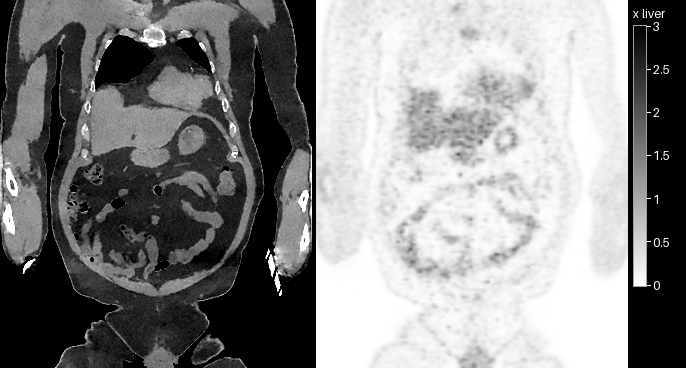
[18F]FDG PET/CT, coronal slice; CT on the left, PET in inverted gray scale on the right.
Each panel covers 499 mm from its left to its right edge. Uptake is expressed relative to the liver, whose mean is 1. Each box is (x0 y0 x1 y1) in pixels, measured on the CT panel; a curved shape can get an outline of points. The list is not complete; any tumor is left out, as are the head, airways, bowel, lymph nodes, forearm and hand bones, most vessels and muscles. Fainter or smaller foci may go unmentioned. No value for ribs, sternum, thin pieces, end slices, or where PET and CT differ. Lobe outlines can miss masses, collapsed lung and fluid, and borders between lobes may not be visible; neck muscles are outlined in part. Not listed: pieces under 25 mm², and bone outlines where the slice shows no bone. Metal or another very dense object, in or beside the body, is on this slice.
The plane lies in the front part of the trunk.
| Structure | Location | Uptake |
|---|---|---|
| liver | (90 85 189 154) | here 1.0 times the whole liver's mean |
| right middle lobe | (94 55 143 87) | mean uptake 0.2 times the liver's |
| left upper lobe | (177 38 210 70) | mean uptake 0.2 times the liver's |
| right upper lobe | (103 35 153 64) | mean uptake 0.2 times the liver's |
| stomach | (131 148 169 167) and (179 124 204 153) | mean uptake 0.7 times the liver's; in or next to it: peak uptake 2.1 times the liver's mean |
| myocardium | (191 74 212 97) | - |
| right ventricle | (149 63 201 108) | mean uptake 0.8 times the liver's |
| sternum | (141 23 164 47) | - |
| right ribs | (119 29 124 34) and (105 40 109 48) and (94 60 98 70) and (90 80 93 90) and (84 101 89 112) and (82 124 86 134) | - |
| left ribs | (182 30 190 37) and (200 43 204 50) and (210 61 213 72) and (216 81 219 93) and (222 99 228 110) and (230 123 235 130) | - |